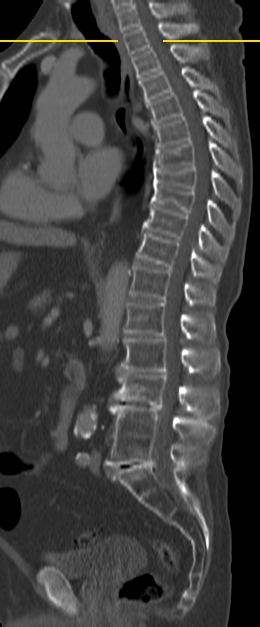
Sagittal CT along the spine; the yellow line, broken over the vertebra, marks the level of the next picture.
The slice is at T2.
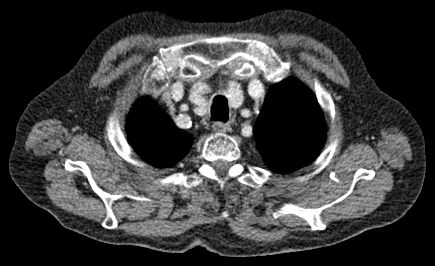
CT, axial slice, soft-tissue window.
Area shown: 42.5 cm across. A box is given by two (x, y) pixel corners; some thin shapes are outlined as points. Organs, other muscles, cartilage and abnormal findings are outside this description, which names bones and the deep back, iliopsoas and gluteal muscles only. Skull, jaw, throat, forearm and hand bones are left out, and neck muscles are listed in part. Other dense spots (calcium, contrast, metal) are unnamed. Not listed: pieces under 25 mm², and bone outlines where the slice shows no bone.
[{"structure": "T2", "location": "(202, 133)-(240, 159) and (199, 167)-(223, 186)"}, {"structure": "part of T3", "location": "(239, 174)-(258, 187) and (184, 176)-(200, 186) and (230, 165)-(241, 173) and (204, 165)-(212, 170)"}, {"structure": "left rib 1", "location": "(276, 60)-(289, 81)"}, {"structure": "left rib 2", "location": "(316, 85)-(334, 116)"}, {"structure": "left rib 3", "location": "(308, 143)-(335, 175) and (249, 167)-(269, 181)"}, {"structure": "right rib 1", "location": "(144, 64)-(164, 79)"}, {"structure": "right rib 2", "location": "outline (110, 120) (117, 133) (120, 131) (127, 143) (130, 156) (140, 164) (128, 161) (116, 150) (108, 135)"}, {"structure": "right rib 3", "location": "(162, 174)-(185, 183)"}, {"structure": "sternum", "location": "(187, 37)-(250, 63)"}, {"structure": "left clavicle", "location": "(236, 62)-(254, 75)"}, {"structure": "right clavicle", "location": "(180, 61)-(198, 75)"}, {"structure": "left scapula", "location": "outline (359, 169) (372, 170) (374, 175) (370, 179) (358, 179) (347, 196) (321, 211) (319, 217) (325, 225) (323, 228) (313, 229) (304, 218) (284, 212) (286, 205) (318, 208) (333, 202) (350, 188)"}, {"structure": "right scapula", "location": "outline (68, 160) (85, 163) (101, 190) (123, 195) (111, 205) (116, 226) (103, 225) (107, 216) (104, 202) (80, 170) (65, 167) and (125, 194)-(146, 200)"}, {"structure": "left paraspinal muscles", "location": "(227, 184)-(261, 213)"}, {"structure": "right paraspinal muscles", "location": "(184, 182)-(217, 213)"}]